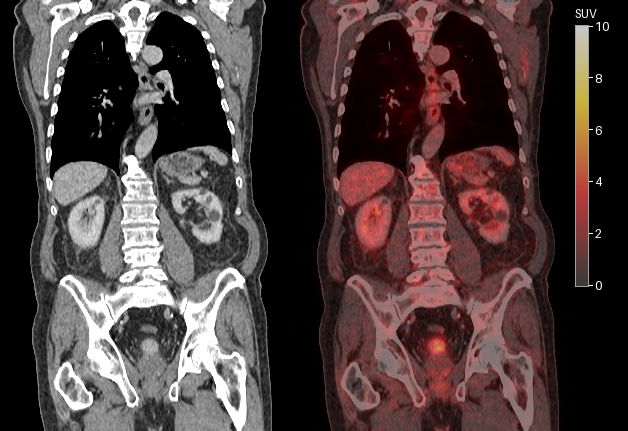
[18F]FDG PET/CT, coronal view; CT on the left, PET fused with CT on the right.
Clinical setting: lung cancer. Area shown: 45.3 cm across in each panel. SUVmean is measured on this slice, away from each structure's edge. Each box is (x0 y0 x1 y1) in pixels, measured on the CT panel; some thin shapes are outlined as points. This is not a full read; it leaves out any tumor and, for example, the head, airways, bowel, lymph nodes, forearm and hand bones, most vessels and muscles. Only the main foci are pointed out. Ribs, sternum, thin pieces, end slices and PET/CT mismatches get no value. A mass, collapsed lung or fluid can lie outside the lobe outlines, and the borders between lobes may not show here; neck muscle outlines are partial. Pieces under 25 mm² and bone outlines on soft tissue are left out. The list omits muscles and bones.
The plane lies in the middle of the trunk.
The left adrenal gland is at (163 176 173 185). Left kidney (172 189 222 243): SUVmean 2.5, similar to the liver. The right kidney is at (68 195 103 246), SUVmean 2.8, similar to the liver. Liver, (52 161 106 205), SUVmean 2.5. Left lower lobe, (152 81 231 160) and (149 67 159 72), SUVmean 0.4, well below the liver. Right lower lobe, (50 66 136 177), SUVmean 0.5, well below the liver. The left upper lobe is at (146 13 216 87), SUVmean 0.4, well below the liver. The right upper lobe is at (65 21 128 80), SUVmean 0.5, well below the liver. The spleen is at (191 146 226 166) and (179 176 199 185), SUVmean 2.1, below the liver. The stomach is at (159 152 203 175), SUVmean 2.4; within 1 cm of its outline or inside it: peak SUV 4.7 in this picture. The aorta is at (134 126 157 160) and (142 47 162 65), SUVmean 1.6, below the liver. Portal and splenic vein at (201 172 206 177). The pulmonary artery is at (157 71 172 85), SUVmean 1.8, below the liver.
On PET there is increased uptake at (192 193 194 196), in or next to the left kidney (peak SUV 4.1 in this picture). On PET there is increased uptake at (76 225 79 229) and (88 204 92 215), in or next to the right kidney (highest among them: peak SUV 4.4 in this picture).
There is a focus of increased uptake in the chest, left of the midline (peak SUV 3.8 in this picture), at (144 84 147 95).
There is increased uptake at (147 341 155 351) (peak SUV 5.3 in this picture).